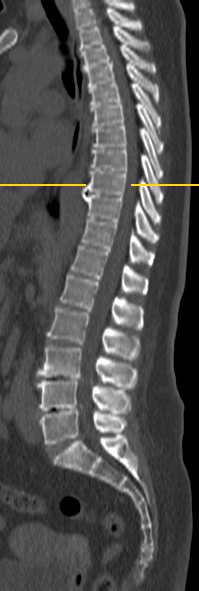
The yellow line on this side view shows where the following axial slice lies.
The line runs through the body of T9.
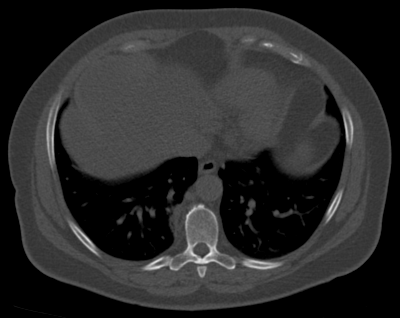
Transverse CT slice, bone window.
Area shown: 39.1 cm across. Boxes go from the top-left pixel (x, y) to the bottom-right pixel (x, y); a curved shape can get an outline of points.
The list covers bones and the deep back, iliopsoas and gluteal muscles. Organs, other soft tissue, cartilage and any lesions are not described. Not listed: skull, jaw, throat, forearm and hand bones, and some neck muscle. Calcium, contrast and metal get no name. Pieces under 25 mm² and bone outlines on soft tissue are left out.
Part of T8 at (197, 265) to (207, 277). T9 vertebra at (169, 205) to (234, 270). The left 6th rib is at (294, 54) to (310, 64). Left 7th rib: (343, 108) to (353, 149). Left 8th rib at (325, 190) to (342, 224). Left 9th rib: (234, 257) to (280, 269). Right 7th rib: (46, 97) to (59, 172). The right 8th rib is at (69, 222) to (100, 257). Right 9th rib at (144, 255) to (171, 269). The left deep back muscles are at (208, 265) to (251, 284). Right deep back muscles: (143, 265) to (196, 286).